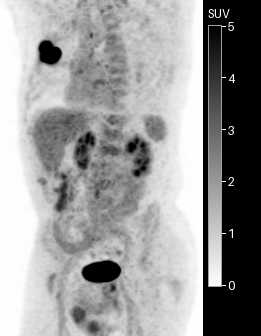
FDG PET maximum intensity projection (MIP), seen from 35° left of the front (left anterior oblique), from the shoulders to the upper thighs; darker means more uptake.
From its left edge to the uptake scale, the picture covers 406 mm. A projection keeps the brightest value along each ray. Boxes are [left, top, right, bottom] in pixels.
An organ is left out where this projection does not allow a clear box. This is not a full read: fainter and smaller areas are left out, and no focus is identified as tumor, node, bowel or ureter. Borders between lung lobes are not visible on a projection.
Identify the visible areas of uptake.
Liver, [29, 108, 99, 189], projected value about SUV 2.6. The spleen is at [125, 113, 167, 149], projected value about SUV 2.1. Right kidney, [70, 127, 99, 179], peak above SUV 5, the top of the scale. The left kidney is at [119, 134, 154, 189], peak above SUV 5, the top of the scale. Urinary bladder [80, 259, 122, 288]: peak above SUV 5, the top of the scale.
A focus of increased uptake lies in the chest, right of the midline, at [37, 40, 62, 65]; peak above SUV 5, the top of the scale.
Further areas of uptake project over the abdomen or pelvis at [57, 182, 67, 210]; peak SUV 4.4 in this picture.